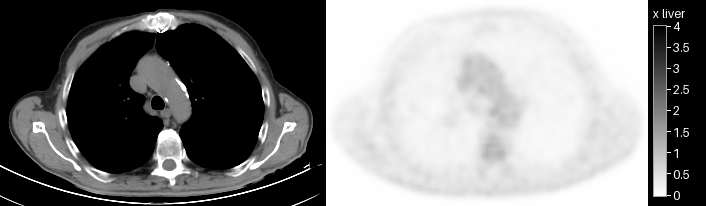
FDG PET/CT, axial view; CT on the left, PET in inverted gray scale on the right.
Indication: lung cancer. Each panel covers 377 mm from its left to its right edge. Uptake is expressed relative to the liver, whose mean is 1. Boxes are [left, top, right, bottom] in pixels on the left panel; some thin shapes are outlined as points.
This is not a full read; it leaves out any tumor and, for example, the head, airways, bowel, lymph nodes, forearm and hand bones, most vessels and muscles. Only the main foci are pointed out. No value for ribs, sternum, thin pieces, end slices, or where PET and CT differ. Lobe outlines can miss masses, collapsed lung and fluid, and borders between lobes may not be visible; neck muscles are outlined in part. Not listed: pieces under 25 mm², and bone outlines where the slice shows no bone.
Thoracic level.
The left lower lobe is at [180, 129, 254, 168], mean uptake 0.2 times the liver's. The right lower lobe is at outline 152,148 145,162 128,171 105,171 110,166 127,163. Left upper lobe [156, 26, 263, 144]: mean uptake 0.2 times the liver's. The right upper lobe is at [68, 32, 161, 169], mean uptake 0.2 times the liver's. The aorta is at [139, 56, 190, 121], mean uptake 0.8 times the liver's. Left deep back muscles at [177, 175, 198, 188]. The right deep back muscles are at [136, 176, 166, 189], mean uptake 0.5 times the liver's. The left scapula is at outline 287,122 295,124 291,130 286,131 281,136 276,150 256,167 249,169 252,163 264,159 275,148 283,126. Right scapula at outline 36,122 43,123 53,146 62,155 73,160 80,167 80,170 72,162 54,150 43,132 33,131 33,124. Sternum at [143, 12, 174, 32]. The vertebrae (parts of two levels) are at [166, 131, 178, 139] and [151, 135, 197, 177] and [169, 178, 173, 184], mean uptake 1.1 times the liver's. Right ribs at [63, 75, 72, 97] and [60, 111, 66, 128] and [67, 141, 78, 157] and [87, 169, 110, 182]. The left ribs are at [239, 51, 255, 70] and [262, 89, 269, 105] and [258, 124, 266, 142] and [227, 160, 252, 175].